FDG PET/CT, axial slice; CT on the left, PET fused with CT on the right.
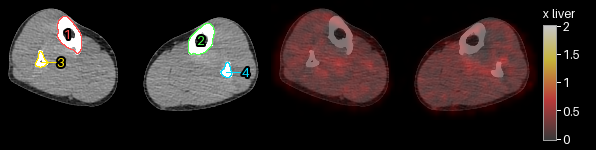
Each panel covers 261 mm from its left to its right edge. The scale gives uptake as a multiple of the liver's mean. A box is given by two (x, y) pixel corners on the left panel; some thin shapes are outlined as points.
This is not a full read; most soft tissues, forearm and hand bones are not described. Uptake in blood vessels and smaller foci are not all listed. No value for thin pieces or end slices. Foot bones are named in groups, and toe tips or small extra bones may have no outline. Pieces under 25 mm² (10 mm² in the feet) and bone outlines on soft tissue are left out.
The slice passes through the lower legs.
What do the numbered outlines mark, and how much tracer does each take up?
1: right tibia, about 0.1 x liver
2: left tibia, about 0.2 x liver
3: right fibula
4: left fibula